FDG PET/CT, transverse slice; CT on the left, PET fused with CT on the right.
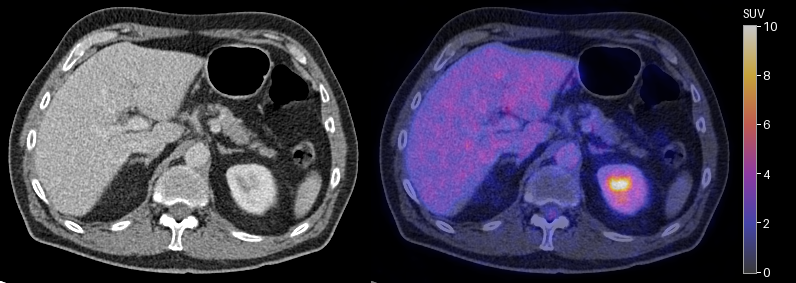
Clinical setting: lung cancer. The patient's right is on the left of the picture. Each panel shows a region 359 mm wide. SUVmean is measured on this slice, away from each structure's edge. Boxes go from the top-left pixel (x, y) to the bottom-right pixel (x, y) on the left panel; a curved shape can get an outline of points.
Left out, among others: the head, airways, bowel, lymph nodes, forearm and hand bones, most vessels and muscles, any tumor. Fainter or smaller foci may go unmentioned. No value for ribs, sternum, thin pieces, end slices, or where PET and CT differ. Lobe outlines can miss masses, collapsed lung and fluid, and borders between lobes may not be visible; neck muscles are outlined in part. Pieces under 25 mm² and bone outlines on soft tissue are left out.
The slice passes through the abdomen.
| Structure | Location | Uptake |
|---|---|---|
| left adrenal gland | (217, 143) to (240, 154) | - |
| right adrenal gland | (129, 154) to (157, 168) | - |
| left kidney | (226, 164) to (274, 213) | SUVmean 5.3, above the liver |
| liver | (35, 43) to (205, 216) | SUVmean 2.9 |
| pancreas | outline (215, 104) (227, 107) (256, 135) (254, 139) (276, 151) (276, 156) (261, 156) (224, 134) (220, 124) (214, 122) (218, 112) (209, 108) | SUVmean 1.7, below the liver |
| spleen | (294, 171) to (322, 219) | - |
| stomach | (203, 44) to (273, 99) | SUVmean 0.3, well below the liver |
| aorta | (184, 144) to (210, 166) | SUVmean 2.5, similar to the liver |
| inferior vena cava | (132, 137) to (165, 154) | SUVmean 2.7, similar to the liver |
| portal and splenic vein | (101, 117) to (148, 134) and (211, 123) to (220, 133) | SUVmean 2.6, similar to the liver |
| left deep back muscles | (183, 228) to (262, 257) | SUVmean 0.7 |
| right deep back muscles | (94, 224) to (168, 251) | SUVmean 0.7 |
| vertebra | (154, 191) to (162, 202) and (164, 198) to (190, 203) and (163, 218) to (193, 250) | - |
| right ribs | (63, 47) to (80, 70) and (40, 94) to (48, 108) and (27, 131) to (34, 150) and (32, 180) to (48, 203) and (66, 221) to (82, 233) and (112, 221) to (130, 230) | - |
| left ribs | (320, 86) to (328, 102) and (326, 118) to (333, 131) and (331, 169) to (339, 188) and (291, 224) to (307, 236) and (232, 232) to (260, 240) | - |
Increased uptake in or close to the left kidney lies at (234, 173) to (261, 204); peak above SUV 10, the top of the scale.